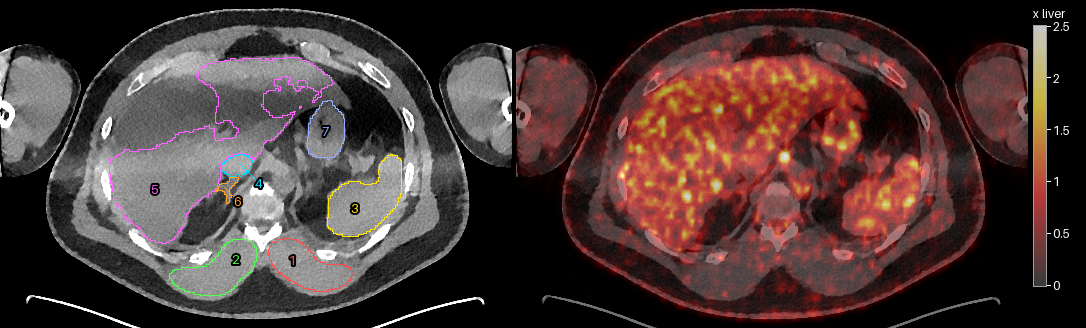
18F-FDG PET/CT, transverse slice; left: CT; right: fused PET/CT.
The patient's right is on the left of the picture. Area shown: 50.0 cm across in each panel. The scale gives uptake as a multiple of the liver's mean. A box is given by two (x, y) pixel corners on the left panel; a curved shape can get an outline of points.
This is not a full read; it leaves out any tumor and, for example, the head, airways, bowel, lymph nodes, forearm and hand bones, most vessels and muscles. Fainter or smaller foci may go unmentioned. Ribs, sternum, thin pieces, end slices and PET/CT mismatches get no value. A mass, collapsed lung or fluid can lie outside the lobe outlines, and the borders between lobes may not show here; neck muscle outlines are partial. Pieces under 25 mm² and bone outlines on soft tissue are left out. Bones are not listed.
The slice passes through the abdomen.
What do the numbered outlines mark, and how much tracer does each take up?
1: left paraspinal muscles, about 0.2 x liver
2: right paraspinal muscles, about 0.2 x liver
3: spleen, about 1.0 x liver
4: IVC, about 0.8 x liver
5: liver, here 1.0 times the whole liver's mean
6: right adrenal
7: stomach with its contents, about 1.0 x liver; in or next to it: up to 2.3 x liver
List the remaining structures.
Left adrenal: (305, 180)-(312, 190)
Pancreas: (358, 155)-(374, 170)
Aorta: (273, 164)-(295, 193); about 0.8 x liver
Portal or splenic vein: (345, 155)-(358, 173) and (215, 131)-(229, 139)